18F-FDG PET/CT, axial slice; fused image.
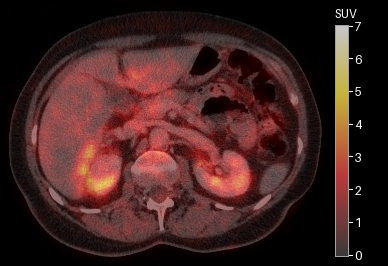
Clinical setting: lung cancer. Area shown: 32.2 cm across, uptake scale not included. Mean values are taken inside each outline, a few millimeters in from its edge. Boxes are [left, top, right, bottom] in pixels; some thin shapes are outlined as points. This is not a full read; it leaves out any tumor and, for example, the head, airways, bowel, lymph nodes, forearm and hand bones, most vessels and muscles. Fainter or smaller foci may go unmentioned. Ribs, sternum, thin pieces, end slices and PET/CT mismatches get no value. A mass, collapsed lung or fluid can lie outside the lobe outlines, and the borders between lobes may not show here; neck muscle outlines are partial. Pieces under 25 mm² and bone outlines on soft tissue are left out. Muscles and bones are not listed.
Abdomen.
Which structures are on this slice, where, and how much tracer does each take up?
Gallbladder at [106, 83, 125, 99]. Left kidney, [193, 151, 249, 196], SUVmean 2.5. Right kidney, [89, 152, 120, 195], SUVmean 2.7. Liver, [38, 46, 198, 198], SUVmean 1.4. Pancreas [139, 89, 188, 118]: SUVmean 1.7. The spleen is at [260, 165, 288, 193]. The stomach is at [183, 46, 223, 85], SUVmean 0.4. The aorta is at [149, 128, 168, 147], SUVmean 1.9. The inferior vena cava is at [123, 119, 143, 136], SUVmean 2.0. Portal and splenic vein: [156, 100, 178, 111].
Increased uptake in or close to the right kidney lies at [97, 179, 111, 188]; peak SUV 4.5 in this picture.